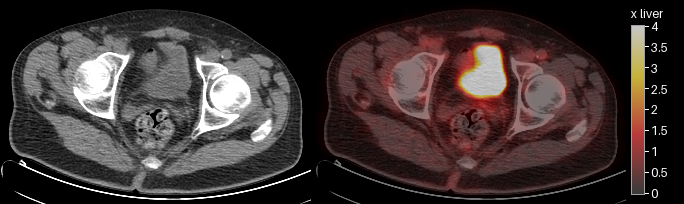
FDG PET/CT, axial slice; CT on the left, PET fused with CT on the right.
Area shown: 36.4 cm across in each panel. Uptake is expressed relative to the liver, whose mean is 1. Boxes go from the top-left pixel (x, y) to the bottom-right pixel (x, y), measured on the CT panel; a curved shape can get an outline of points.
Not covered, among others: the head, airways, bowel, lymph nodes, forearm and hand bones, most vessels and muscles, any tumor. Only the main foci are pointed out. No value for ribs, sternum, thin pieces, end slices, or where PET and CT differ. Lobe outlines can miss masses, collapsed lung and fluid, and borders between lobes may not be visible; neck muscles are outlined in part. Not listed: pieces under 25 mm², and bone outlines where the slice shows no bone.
Pelvis.
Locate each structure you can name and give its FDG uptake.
Urinary bladder, (143, 46) to (190, 97), peak above 4 times the liver's mean, the top of the scale. Left femoral artery: (220, 49) to (231, 59). The right external iliac or femoral artery is at (104, 37) to (112, 45). Left external iliac or femoral vein: (206, 51) to (219, 60). The right external iliac or femoral vein is at (113, 42) to (125, 53). Left gluteus maximus, (168, 140) to (263, 174), mean uptake 0.3 times the liver's. Right gluteus maximus, (44, 113) to (130, 170), mean uptake 0.3 times the liver's. Right gluteus medius, (22, 56) to (51, 106), mean uptake 0.3 times the liver's. Right gluteus minimus: (48, 67) to (75, 104). Left iliopsoas (229, 58) to (260, 76): mean uptake 0.3 times the liver's. The right iliopsoas is at (68, 36) to (100, 54), mean uptake 0.4 times the liver's. Left hip bone around the acetabulum, (195, 60) to (237, 136), mean uptake 0.4 times the liver's. Right hip bone around the acetabulum (74, 52) to (126, 118): mean uptake 0.4 times the liver's. Coccyx or lowest sacrum at (145, 159) to (158, 168). Left femur (210, 74) to (250, 113) and (253, 122) to (269, 140): mean uptake 0.1 times the liver's. Right femur (75, 60) to (108, 93): mean uptake 0.2 times the liver's.